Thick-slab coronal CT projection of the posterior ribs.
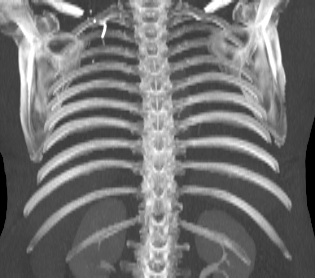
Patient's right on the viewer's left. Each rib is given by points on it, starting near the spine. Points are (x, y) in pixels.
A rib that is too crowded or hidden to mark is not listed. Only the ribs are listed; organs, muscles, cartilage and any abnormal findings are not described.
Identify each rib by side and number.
Right 1st rib: (120, 11) (100, 23)
Right 2nd rib: (121, 21) (79, 29)
Right 3rd rib: (121, 35) (100, 33)
Right 4th rib: (123, 52) (102, 50) (82, 56)
Right 5th rib: (125, 68) (103, 65) (83, 71)
Right 6th rib: (126, 86) (105, 83) (85, 87)
Right 7th rib: (127, 105) (107, 102) (86, 104)
Right 8th rib: (129, 125) (108, 122) (87, 124)
Right 9th rib: (129, 144) (109, 143) (88, 147)
Right 10th rib: (129, 163) (109, 164) (88, 168)
Right 11th rib: (129, 189) (108, 192) (88, 198)
Right 12th rib: (130, 222) (109, 230) (88, 240)
Left 2nd rib: (221, 23)
Left 3rd rib: (179, 32)
Left 4th rib: (181, 47) (201, 42)
Left 5th rib: (182, 64) (203, 59)
Left 6th rib: (184, 83) (204, 77) (225, 80)
Left 7th rib: (186, 101) (206, 96) (227, 98)
Left 8th rib: (187, 122) (208, 117) (228, 118)
Left 9th rib: (188, 142) (209, 142) (229, 143)
Left 10th rib: (188, 164) (208, 167) (229, 170)
Left 11th rib: (188, 189) (208, 191) (229, 197)
Left 12th rib: (188, 225) (209, 233) (230, 243)